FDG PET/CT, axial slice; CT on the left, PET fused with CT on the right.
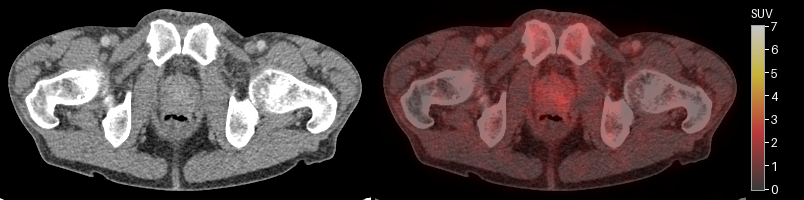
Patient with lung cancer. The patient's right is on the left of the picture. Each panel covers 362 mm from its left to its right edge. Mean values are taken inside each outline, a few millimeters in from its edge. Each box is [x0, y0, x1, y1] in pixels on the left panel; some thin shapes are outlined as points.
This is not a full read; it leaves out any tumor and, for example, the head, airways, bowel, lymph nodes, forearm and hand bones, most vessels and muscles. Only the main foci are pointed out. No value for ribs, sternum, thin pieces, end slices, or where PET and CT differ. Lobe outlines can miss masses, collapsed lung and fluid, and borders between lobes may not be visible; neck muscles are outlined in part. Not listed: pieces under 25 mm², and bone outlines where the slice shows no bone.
Pelvis.
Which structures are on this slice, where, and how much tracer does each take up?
[{"structure": "left femoral artery", "location": "[257, 41, 265, 49]"}, {"structure": "right femoral artery", "location": "[101, 36, 108, 45]"}, {"structure": "left femoral vein", "location": "[244, 41, 256, 52]"}, {"structure": "right femoral vein", "location": "[110, 36, 116, 41]"}, {"structure": "left gluteus maximus", "location": "[187, 132, 316, 180]", "uptake": "SUVmean about 0.7"}, {"structure": "right gluteus maximus", "location": "[46, 130, 163, 177]", "uptake": "SUVmean about 0.7"}, {"structure": "left iliopsoas", "location": "[267, 42, 305, 75]", "uptake": "SUVmean about 0.6"}, {"structure": "right iliopsoas", "location": "[66, 38, 99, 60]", "uptake": "SUVmean about 0.8"}, {"structure": "left ischium", "location": "[226, 95, 257, 148]", "uptake": "SUVmean about 1.0"}, {"structure": "left pubic bone", "location": "[183, 24, 219, 65]", "uptake": "SUVmean about 1.6"}, {"structure": "right pubic bone", "location": "[147, 19, 179, 66]", "uptake": "SUVmean about 1.6"}, {"structure": "right ischium", "location": "[103, 93, 131, 146]", "uptake": "SUVmean about 1.0"}, {"structure": "left femur", "location": "[250, 69, 337, 132]", "uptake": "SUVmean about 0.6"}, {"structure": "right femur", "location": "[25, 70, 99, 128]", "uptake": "SUVmean about 0.5"}]